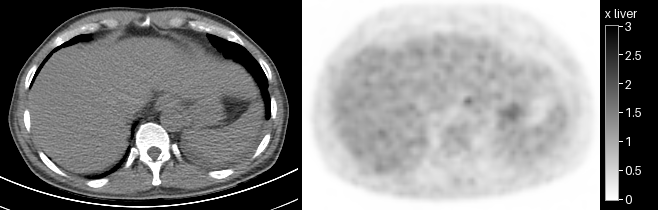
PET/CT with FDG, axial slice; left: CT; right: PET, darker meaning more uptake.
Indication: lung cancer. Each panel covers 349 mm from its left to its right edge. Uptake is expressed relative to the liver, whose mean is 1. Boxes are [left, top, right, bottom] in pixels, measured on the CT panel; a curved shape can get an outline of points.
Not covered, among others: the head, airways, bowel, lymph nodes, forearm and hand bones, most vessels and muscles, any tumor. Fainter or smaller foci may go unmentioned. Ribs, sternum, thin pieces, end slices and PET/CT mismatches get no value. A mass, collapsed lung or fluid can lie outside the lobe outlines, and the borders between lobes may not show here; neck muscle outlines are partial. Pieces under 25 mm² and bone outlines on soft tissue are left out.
Lower chest and upper abdomen.
| Structure | Location | Uptake |
|---|---|---|
| liver | [28, 38, 237, 173] | here 1.0 times the whole liver's mean |
| left lower lobe | outline 248,55 258,63 264,74 269,114 254,75 239,59 | - |
| right middle lobe | [64, 35, 88, 45] | - |
| left upper lobe | [210, 36, 249, 58] | - |
| spleen | [191, 102, 263, 159] | mean uptake 0.9 times the liver's |
| stomach | [187, 87, 223, 129] | mean uptake 1.2 times the liver's |
| aorta | [160, 110, 182, 132] | mean uptake 0.7 times the liver's |
| left deep back muscles | [161, 164, 203, 187] | mean uptake 0.4 times the liver's |
| right deep back muscles | [111, 168, 151, 190] | mean uptake 0.4 times the liver's |
| vertebrae (parts of two levels) | [136, 123, 169, 160] and [145, 159, 164, 184] | - |
| right ribs | [55, 38, 62, 45] and [25, 66, 35, 88] and [25, 111, 29, 130] and [127, 149, 137, 164] and [40, 153, 64, 175] and [88, 180, 107, 187] | - |
| left ribs | [228, 32, 242, 44] and [260, 60, 270, 79] and [271, 98, 275, 117] and [254, 135, 269, 156] and [173, 146, 177, 153] and [209, 170, 231, 178] | - |